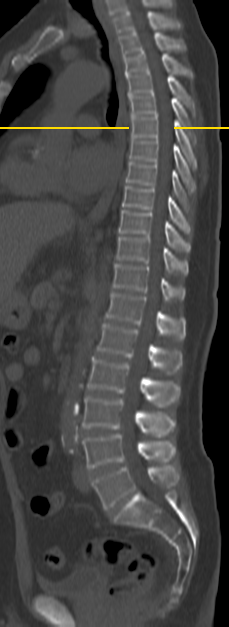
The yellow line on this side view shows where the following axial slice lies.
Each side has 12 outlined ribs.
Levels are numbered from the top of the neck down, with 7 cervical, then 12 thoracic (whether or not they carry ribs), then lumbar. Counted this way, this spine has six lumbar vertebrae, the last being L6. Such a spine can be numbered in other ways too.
The line runs through the body of T6.
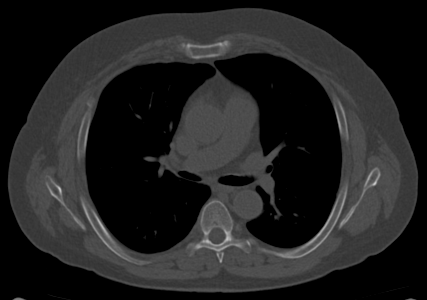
CT, axial slice, bone window.
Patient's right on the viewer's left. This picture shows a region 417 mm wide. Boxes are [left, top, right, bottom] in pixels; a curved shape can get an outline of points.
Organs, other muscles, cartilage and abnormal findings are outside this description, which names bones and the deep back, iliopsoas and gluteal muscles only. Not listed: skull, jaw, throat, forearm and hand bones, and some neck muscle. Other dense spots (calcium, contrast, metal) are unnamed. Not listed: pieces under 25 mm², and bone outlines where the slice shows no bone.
Labeled structures:
- Part of T5: [217, 253, 222, 261]
- T6: outline 213,200 221,202 229,211 232,219 230,235 234,239 247,240 250,252 228,245 221,250 200,247 188,255 186,246 203,238 202,211
- Left rib 5: [334, 99, 347, 141]
- Left rib 6: outline 345,186 346,196 335,224 326,238 306,255 285,258 258,248 285,253 306,245 330,218 337,197
- Right rib 5: [77, 112, 90, 161]
- Right rib 6: outline 82,199 117,246 133,259 150,262 136,264 111,250 89,222
- Sternum: [186, 42, 223, 58]
- Left scapula: outline 374,168 377,168 380,173 376,184 365,191 350,217 340,225 341,220 359,199 364,183
- Right scapula: outline 47,177 60,187 64,203 84,225 84,230 50,193 46,185
- Left paraspinal muscles: [225, 249, 261, 268]
- Right paraspinal muscles: [177, 249, 216, 272]